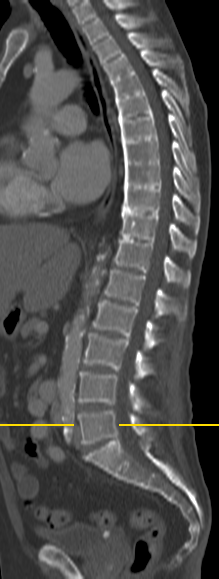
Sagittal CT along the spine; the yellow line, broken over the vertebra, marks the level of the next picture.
The line runs through the body of L5.
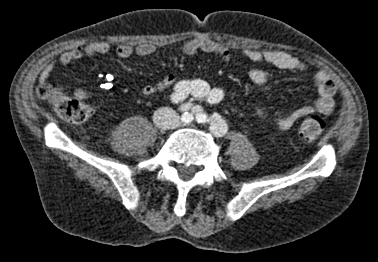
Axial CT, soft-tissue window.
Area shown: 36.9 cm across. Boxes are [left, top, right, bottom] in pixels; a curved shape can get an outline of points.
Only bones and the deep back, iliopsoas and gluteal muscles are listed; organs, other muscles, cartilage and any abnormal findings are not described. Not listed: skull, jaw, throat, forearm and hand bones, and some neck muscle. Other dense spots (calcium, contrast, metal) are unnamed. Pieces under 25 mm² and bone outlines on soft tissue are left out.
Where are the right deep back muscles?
At [140, 181, 175, 230].
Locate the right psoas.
At [109, 117, 156, 154].
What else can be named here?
Left gluteus medius: [251, 177, 319, 211]
Right gluteus medius: outline 60,154 78,158 104,174 118,196 111,199 77,176 60,159
Left ilium: outline 325,144 330,144 335,152 332,173 305,177 268,191 257,197 238,219 226,216 229,201 245,184 295,174
Left deep back muscles: [188, 194, 222, 234]
L5 vertebra: outline 182,129 210,135 218,147 216,163 225,177 217,179 208,174 208,183 196,183 185,195 184,213 177,214 174,208 179,189 175,182 163,177 165,167 157,163 153,170 149,170 139,164 155,157 171,135
Right ilium: outline 48,123 54,123 82,151 127,166 131,182 139,194 136,207 133,210 125,207 119,189 104,171 70,151 46,145 45,126
Left psoas: [226, 132, 256, 168]